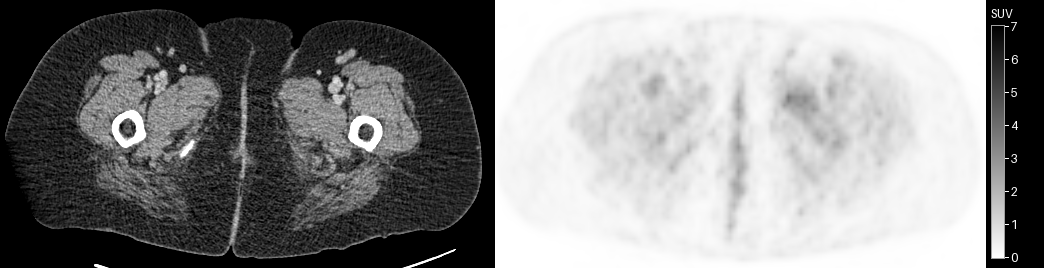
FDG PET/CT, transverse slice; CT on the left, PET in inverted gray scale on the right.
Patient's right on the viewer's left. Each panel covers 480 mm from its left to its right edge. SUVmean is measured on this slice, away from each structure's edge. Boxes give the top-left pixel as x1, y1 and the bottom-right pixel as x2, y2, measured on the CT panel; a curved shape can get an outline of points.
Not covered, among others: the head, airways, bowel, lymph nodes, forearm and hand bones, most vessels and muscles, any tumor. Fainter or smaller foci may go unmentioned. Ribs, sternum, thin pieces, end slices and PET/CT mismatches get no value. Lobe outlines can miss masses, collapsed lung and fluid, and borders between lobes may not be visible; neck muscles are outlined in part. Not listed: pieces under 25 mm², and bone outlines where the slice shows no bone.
Upper thighs.
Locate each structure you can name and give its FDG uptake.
[{"structure": "left gluteus maximus", "location": "x1=298 y1=162 x2=382 y2=222", "uptake": "SUVmean 0.7"}, {"structure": "right gluteus maximus", "location": "x1=100 y1=162 x2=182 y2=216", "uptake": "SUVmean 0.7"}, {"structure": "right ischium", "location": "x1=180 y1=142 x2=193 y2=156"}, {"structure": "left femur", "location": "x1=348 y1=115 x2=382 y2=150", "uptake": "SUVmean 1.1"}, {"structure": "right femur", "location": "x1=112 y1=110 x2=146 y2=147", "uptake": "SUVmean 1.0"}]